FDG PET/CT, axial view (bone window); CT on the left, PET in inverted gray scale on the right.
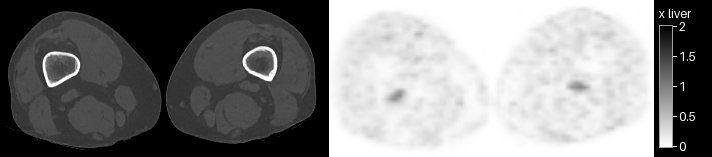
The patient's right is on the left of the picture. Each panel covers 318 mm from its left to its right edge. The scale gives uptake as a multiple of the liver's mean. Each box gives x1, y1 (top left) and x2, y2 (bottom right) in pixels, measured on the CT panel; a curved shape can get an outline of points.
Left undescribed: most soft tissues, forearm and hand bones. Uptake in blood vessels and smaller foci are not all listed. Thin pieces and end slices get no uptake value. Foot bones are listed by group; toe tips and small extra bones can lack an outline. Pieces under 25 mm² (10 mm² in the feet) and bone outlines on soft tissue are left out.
Thighs.
The left femur is at x1=242 y1=45 x2=278 y2=81, about 0.1 x liver. The right femur is at x1=42 y1=50 x2=80 y2=87, about 0.1 x liver.